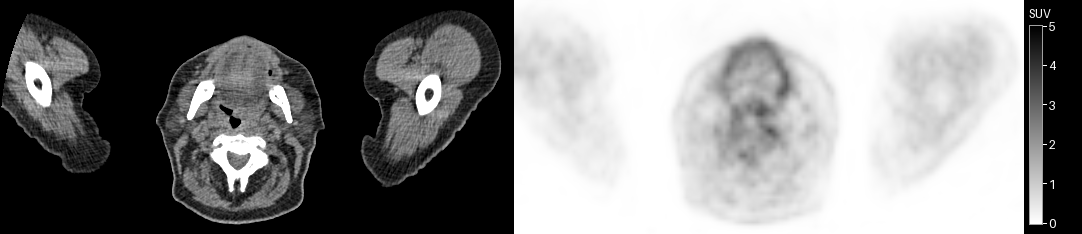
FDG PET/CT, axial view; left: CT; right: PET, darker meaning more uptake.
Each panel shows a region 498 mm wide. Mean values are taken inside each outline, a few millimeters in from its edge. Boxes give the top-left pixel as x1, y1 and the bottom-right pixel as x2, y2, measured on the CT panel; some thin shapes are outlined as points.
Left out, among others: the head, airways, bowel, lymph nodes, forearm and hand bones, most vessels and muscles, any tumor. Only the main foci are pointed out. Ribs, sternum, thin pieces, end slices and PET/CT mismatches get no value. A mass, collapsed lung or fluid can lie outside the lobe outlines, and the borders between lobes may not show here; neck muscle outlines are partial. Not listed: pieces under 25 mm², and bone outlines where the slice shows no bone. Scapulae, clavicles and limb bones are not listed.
Level of the upper cervical spine.
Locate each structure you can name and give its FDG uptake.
Cervical vertebra: x1=212 y1=135 x2=268 y2=191; SUVmean 1.5
There is a focus of increased uptake at the level of the upper neck, over 4 cm in front of the spine (peak SUV 3.2 in this picture), at x1=264 y1=73 x2=274 y2=95.